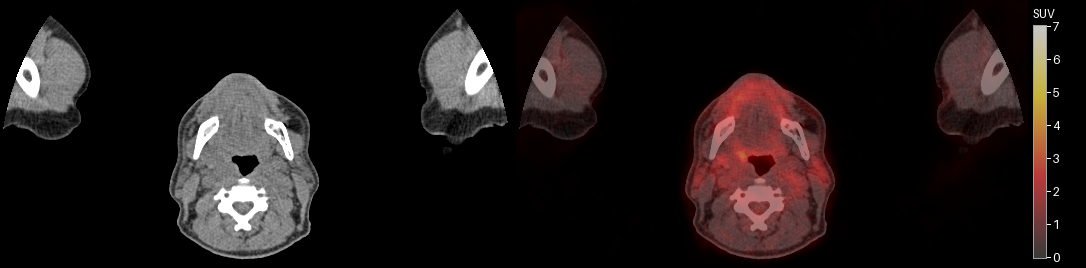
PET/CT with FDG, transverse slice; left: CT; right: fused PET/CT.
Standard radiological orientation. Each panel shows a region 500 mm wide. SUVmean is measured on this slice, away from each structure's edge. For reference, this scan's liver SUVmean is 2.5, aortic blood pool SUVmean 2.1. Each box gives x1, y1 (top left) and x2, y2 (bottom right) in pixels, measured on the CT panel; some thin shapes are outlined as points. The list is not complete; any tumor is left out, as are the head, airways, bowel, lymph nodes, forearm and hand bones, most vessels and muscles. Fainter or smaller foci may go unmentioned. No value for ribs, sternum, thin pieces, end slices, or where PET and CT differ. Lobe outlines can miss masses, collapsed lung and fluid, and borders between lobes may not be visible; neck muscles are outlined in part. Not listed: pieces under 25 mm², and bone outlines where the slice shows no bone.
Level of the upper cervical spine.
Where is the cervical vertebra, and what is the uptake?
At x1=215 y1=187 x2=267 y2=229; SUVmean 1.2.
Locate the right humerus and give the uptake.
At x1=17 y1=58 x2=39 y2=98; SUVmean 0.5.
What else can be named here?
Left humerus: x1=465 y1=51 x2=492 y2=95; SUVmean 0.5